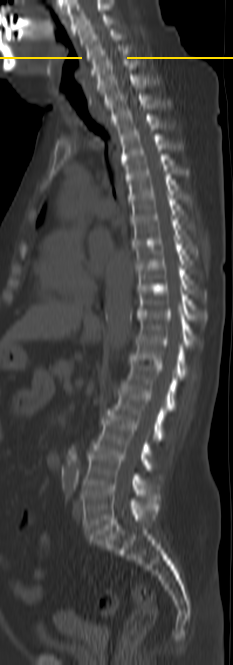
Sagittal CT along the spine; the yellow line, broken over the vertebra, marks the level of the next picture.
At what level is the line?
The line runs through the body of C5.
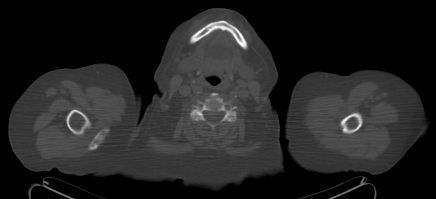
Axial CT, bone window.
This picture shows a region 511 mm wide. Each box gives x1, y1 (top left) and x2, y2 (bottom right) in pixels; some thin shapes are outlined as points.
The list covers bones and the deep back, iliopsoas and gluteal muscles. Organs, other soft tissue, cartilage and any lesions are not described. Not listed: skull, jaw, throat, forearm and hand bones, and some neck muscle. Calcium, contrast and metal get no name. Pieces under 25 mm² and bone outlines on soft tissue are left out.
| Structure | Location |
|---|---|
| part of C4 | x1=211 y1=93 x2=216 y2=97 |
| C5 vertebra | x1=190 y1=98 x2=236 y2=121 |
| left humerus | x1=340 y1=113 x2=363 y2=134 |
| right humerus | x1=66 y1=109 x2=90 y2=134 |
| right scapula | x1=90 y1=130 x2=105 y2=149 |
| left deep back muscles (part) | x1=219 y1=126 x2=230 y2=139 |
| right deep back muscles (part) | x1=189 y1=129 x2=200 y2=137 |